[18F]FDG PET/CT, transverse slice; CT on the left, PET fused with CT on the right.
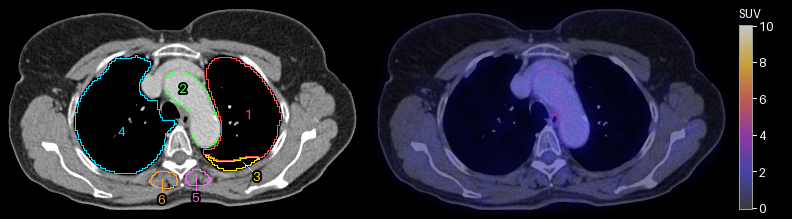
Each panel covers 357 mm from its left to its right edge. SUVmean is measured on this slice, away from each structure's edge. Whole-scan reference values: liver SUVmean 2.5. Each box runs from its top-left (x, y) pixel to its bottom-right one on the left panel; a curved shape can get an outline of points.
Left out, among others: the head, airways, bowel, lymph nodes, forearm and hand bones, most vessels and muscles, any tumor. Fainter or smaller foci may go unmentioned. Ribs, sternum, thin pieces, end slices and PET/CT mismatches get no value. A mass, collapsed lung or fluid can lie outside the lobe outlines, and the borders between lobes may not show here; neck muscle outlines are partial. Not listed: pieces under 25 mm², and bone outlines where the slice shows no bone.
Thoracic level.
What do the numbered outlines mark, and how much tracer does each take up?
1: left upper lobe, SUVmean 0.5, well below the liver
2: aorta, SUVmean 2.1, below the liver
3: left lower lobe
4: right upper lobe, SUVmean 0.6, well below the liver
5: left deep back muscles, SUVmean 1.2
6: right deep back muscles, SUVmean 0.9
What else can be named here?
Left scapula: outline (312, 129) (315, 135) (303, 143) (298, 157) (284, 174) (286, 185) (270, 184) (247, 191) (251, 186) (259, 186) (275, 178) (295, 158) (302, 134)
Right scapula: outline (44, 142) (54, 143) (57, 146) (68, 169) (89, 181) (95, 188) (110, 195) (95, 195) (93, 188) (84, 179) (73, 175) (62, 165) (60, 157) (55, 151) (48, 150) (43, 146)
Sternum: (155, 44) to (198, 58)
Vertebra: (168, 126) to (191, 156) and (165, 160) to (194, 177); SUVmean 1.5
Right ribs: (97, 49) to (129, 71) and (69, 97) to (77, 124) and (77, 149) to (97, 173)
Left ribs: (241, 57) to (267, 82) and (282, 101) to (288, 120) and (272, 132) to (285, 156)